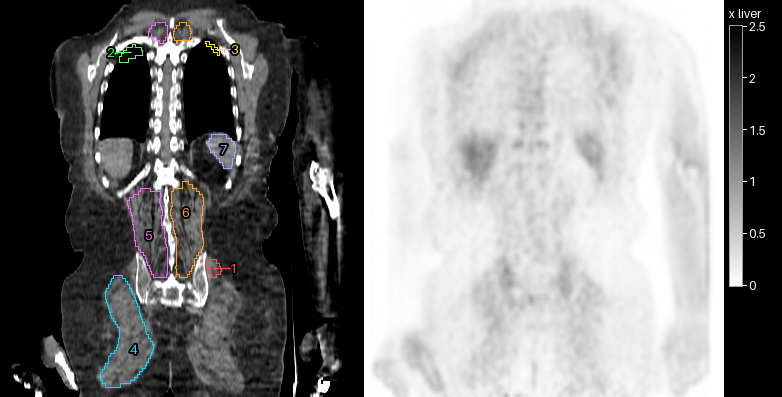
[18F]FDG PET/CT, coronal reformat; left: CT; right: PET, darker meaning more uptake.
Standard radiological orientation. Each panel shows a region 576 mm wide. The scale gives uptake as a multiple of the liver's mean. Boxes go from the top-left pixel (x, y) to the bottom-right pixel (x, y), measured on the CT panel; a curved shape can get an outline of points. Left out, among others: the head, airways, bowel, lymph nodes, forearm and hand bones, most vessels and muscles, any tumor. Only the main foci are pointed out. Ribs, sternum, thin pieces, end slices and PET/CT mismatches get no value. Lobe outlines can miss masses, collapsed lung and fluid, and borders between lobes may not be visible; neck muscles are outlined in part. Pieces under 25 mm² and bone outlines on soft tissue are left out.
The plane lies in the back part of the trunk.
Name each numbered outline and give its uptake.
1: left gluteus medius
2: right upper lobe
3: left upper lobe
4: right gluteus maximus, mean uptake 0.5 times the liver's
5: right deep back muscles, mean uptake 0.3 times the liver's
6: left deep back muscles, mean uptake 0.4 times the liver's
7: spleen, mean uptake 0.7 times the liver's
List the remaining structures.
Liver: (101, 138) to (131, 177); mean uptake on this slice 1.0 times the whole liver's mean
Left lower lobe: (184, 44) to (232, 140); mean uptake 0.3 times the liver's
Right lower lobe: (101, 56) to (149, 140); mean uptake 0.3 times the liver's
Left gluteus maximus: (188, 278) to (241, 390); mean uptake 0.4 times the liver's
Right gluteus medius: (129, 263) to (133, 271)
Left ilium: (193, 253) to (208, 305); mean uptake 0.7 times the liver's
Right ilium: (135, 253) to (148, 299); mean uptake 0.8 times the liver's
Sacrum and coccyx: (145, 272) to (199, 305); mean uptake 0.5 times the liver's
Left humerus: (310, 163) to (319, 183); mean uptake 0.3 times the liver's
Left scapula: outline (220, 19) (224, 33) (239, 47) (243, 62) (247, 66) (252, 66) (249, 80) (248, 77) (244, 77) (240, 53) (225, 40) (218, 24)
Right scapula: outline (113, 38) (115, 38) (115, 40) (111, 49) (109, 49) (108, 52) (102, 53) (94, 77) (92, 80) (89, 80) (89, 66) (93, 66) (94, 63) (97, 62) (100, 53) (105, 47) (109, 46)
Vertebrae (parts of 14 levels): (170, 19) to (173, 27) and (167, 34) to (172, 43) and (149, 38) to (187, 55) and (154, 53) to (165, 65) and (170, 53) to (178, 65) and (158, 72) to (161, 80) and (172, 72) to (175, 87) and (156, 88) to (161, 102) and (170, 88) to (175, 102) and (155, 103) to (161, 118) and (169, 103) to (175, 118) and (154, 119) to (160, 133) and (169, 119) to (175, 133) and (154, 138) to (159, 152) and (170, 138) to (177, 149) and (154, 159) to (178, 187) and (154, 181) to (156, 187) and (175, 181) to (178, 187) and (164, 188) to (167, 205) and (163, 206) to (169, 224) and (166, 228) to (172, 243) and (170, 244) to (174, 255); mean uptake 0.6 times the liver's
Right ribs: outline (133, 38) (148, 38) (148, 43) (127, 43) (123, 49) (120, 49) (119, 52) (116, 52) (115, 55) (113, 55) (115, 47) (118, 47) (119, 44) (125, 44) (126, 41) (132, 41) and (147, 53) to (154, 58) and (105, 63) to (112, 74) and (151, 69) to (156, 77) and (101, 81) to (106, 93) and (152, 81) to (156, 90) and (151, 100) to (154, 108) and (98, 103) to (101, 115) and (150, 119) to (153, 127) and (95, 128) to (99, 140) and (148, 144) to (151, 149) and (95, 153) to (99, 162) and outline (146, 166) (148, 166) (148, 171) (146, 172) (146, 174) (143, 174) (142, 177) (139, 177) (138, 180) (135, 181) (135, 183) (132, 183) (131, 187) (126, 191) (126, 193) (123, 193) (122, 196) (118, 196) (119, 191) (123, 191) (124, 188) (128, 188) (129, 184) (131, 184) (132, 181) (135, 180) (137, 175) (139, 175) (140, 172) (142, 172) (143, 169) (146, 168) and (102, 175) to (107, 187)
Left ribs: (190, 38) to (199, 46) and (220, 47) to (228, 58) and (180, 53) to (186, 62) and (228, 69) to (233, 77) and (178, 69) to (181, 77) and (176, 84) to (180, 93) and (231, 88) to (235, 96) and (177, 100) to (180, 108) and (233, 106) to (237, 118) and (177, 119) to (180, 127) and (237, 128) to (240, 140) and (179, 144) to (183, 146) and (236, 156) to (240, 165) and (183, 169) to (190, 174) and (226, 178) to (230, 190)